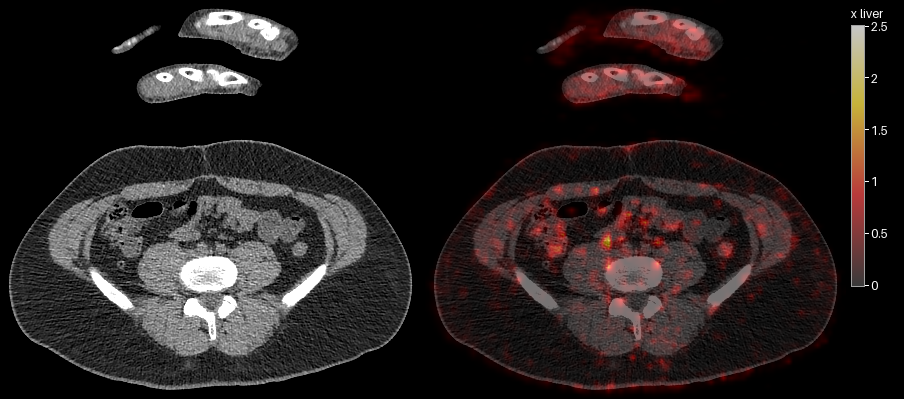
[18F]FDG PET/CT, axial slice; left: CT; right: fused PET/CT.
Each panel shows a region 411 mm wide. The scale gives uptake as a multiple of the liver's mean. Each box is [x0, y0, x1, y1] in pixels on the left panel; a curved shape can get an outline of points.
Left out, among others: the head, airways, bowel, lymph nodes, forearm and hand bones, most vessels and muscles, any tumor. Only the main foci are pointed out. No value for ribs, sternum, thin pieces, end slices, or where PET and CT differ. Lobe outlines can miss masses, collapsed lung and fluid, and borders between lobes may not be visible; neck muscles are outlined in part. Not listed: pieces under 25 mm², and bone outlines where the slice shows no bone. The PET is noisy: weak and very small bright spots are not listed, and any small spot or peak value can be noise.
Lower abdomen, at the iliac crests.
Left common iliac artery at [216, 244, 225, 253]. Right common iliac artery at [196, 242, 207, 252]. Left common iliac vein at [202, 250, 212, 253]. The right common iliac vein is at [186, 250, 195, 256]. The left deep back muscles are at [220, 302, 278, 353], mean uptake 0.1 times the liver's. The right deep back muscles are at [145, 307, 205, 352], mean uptake 0.1 times the liver's. Left psoas [233, 242, 276, 287]: mean uptake 0.1 times the liver's. The right psoas is at [139, 244, 182, 292], mean uptake 0.2 times the liver's. Left ilium, outline 327,259 329,264 326,273 318,283 285,309 280,303 283,296 306,281, mean uptake 0.0 times the liver's. Right ilium, outline 89,267 95,268 105,281 124,294 135,309 123,309 109,300 91,280, mean uptake 0.0 times the liver's. The vertebrae (parts of two levels) are at [182, 257, 236, 286] and [193, 285, 221, 290] and [223, 296, 236, 306] and [183, 299, 196, 313] and outline 196,302 204,308 206,313 213,314 215,338 211,338 208,321 204,316 188,313 191,305 and [219, 302, 235, 316].